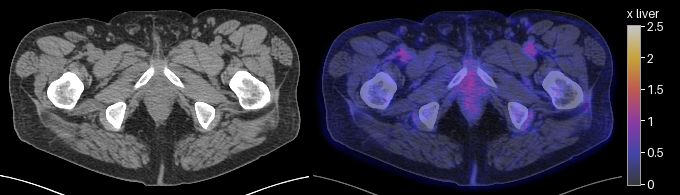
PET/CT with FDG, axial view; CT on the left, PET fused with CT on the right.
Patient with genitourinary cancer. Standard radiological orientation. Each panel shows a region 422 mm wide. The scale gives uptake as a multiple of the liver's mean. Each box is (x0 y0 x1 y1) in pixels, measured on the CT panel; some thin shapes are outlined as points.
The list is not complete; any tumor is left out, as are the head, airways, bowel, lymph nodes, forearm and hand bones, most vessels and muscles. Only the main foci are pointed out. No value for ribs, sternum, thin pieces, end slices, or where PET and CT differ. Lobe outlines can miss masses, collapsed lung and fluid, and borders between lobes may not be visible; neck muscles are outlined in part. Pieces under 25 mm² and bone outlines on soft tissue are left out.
The slice passes through the pelvis.
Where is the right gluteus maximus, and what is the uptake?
At (45 115 146 166); mean uptake 0.2 times the liver's.
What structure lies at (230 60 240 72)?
Left iliopsoas, mean uptake 0.3 times the liver's.
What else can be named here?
Right inferior pubic (ischiopubic) ramus: (135 68 152 88)
Left gluteus maximus: (177 113 275 167); mean uptake 0.2 times the liver's
Right femur: (47 72 83 109); mean uptake 0.4 times the liver's
Left pubic bone: outline 164,66 179,78 184,87 183,89 176,87 170,81 164,73; mean uptake 0.5 times the liver's
Left femur: (229 70 270 109); mean uptake 0.3 times the liver's
Left ischium: (195 101 214 128); mean uptake 0.5 times the liver's
Right ischium: (106 101 125 129); mean uptake 0.4 times the liver's
Right iliopsoas: (72 64 82 74)